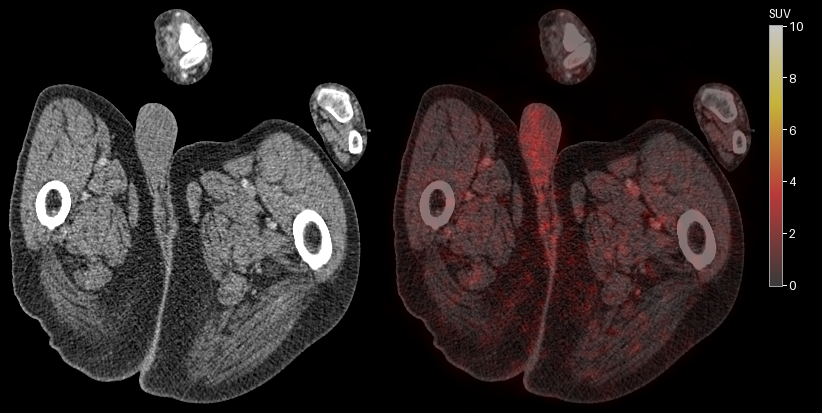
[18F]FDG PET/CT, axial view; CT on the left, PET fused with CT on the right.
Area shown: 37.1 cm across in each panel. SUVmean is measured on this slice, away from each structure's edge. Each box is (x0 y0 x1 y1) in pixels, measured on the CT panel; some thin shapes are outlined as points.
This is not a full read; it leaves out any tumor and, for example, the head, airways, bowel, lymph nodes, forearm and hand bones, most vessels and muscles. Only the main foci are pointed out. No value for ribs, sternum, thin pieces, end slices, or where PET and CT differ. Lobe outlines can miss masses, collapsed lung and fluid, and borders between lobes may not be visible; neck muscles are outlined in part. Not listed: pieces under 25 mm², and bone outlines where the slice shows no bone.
Level of the upper thighs, below the pelvic bones.
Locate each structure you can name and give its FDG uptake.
| Structure | Location | Uptake |
|---|---|---|
| left gluteus maximus | (191 280 304 378) | mean SUV 0.6 |
| right gluteus maximus | (51 273 101 329) | mean SUV 0.7 |
| left femur | (293 210 331 271) | mean SUV 0.6 |
| right femur | (35 180 69 229) | mean SUV 0.7 |